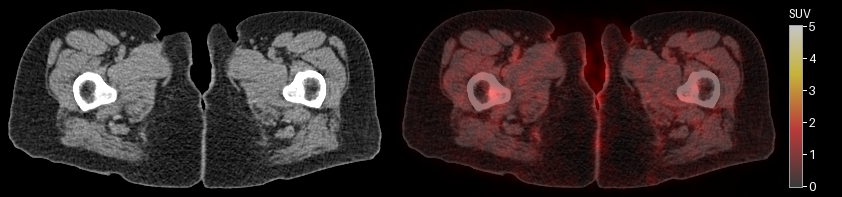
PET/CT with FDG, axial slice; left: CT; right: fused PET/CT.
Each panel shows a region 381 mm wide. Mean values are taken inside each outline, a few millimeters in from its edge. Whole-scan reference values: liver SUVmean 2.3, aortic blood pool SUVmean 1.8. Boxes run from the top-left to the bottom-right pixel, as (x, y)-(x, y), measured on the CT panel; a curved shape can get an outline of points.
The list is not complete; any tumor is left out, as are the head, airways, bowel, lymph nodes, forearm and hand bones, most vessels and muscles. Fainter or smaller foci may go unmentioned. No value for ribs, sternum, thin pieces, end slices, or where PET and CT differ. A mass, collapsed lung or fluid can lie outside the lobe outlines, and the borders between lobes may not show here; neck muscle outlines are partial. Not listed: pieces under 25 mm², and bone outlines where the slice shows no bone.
Level of the upper thighs, below the pelvic bones.
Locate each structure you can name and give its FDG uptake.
| Structure | Location | Uptake |
|---|---|---|
| left gluteus maximus | (280, 119)-(336, 161) | SUVmean 0.6 |
| right gluteus maximus | (63, 119)-(138, 158) | SUVmean 0.6 |
| left femur | (283, 70)-(325, 107) | SUVmean 0.6 |
| right femur | (73, 72)-(116, 110) | SUVmean 0.9 |